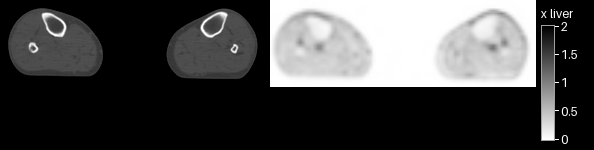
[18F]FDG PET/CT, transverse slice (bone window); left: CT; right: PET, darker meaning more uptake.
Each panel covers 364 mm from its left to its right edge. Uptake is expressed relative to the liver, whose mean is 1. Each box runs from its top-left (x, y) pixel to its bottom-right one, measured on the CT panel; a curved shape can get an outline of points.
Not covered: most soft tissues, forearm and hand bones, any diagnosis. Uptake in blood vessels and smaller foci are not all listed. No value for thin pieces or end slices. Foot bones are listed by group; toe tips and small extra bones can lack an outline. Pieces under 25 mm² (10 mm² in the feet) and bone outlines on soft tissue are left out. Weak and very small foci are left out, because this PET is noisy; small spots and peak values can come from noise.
The slice passes through the lower legs.
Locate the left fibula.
At (231, 44) to (238, 53).
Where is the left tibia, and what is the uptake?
At (200, 11) to (227, 38); about 0.2 x liver.
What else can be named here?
Right tibia: (41, 12) to (66, 37); about 0.3 x liver
Right fibula: (28, 42) to (38, 53)